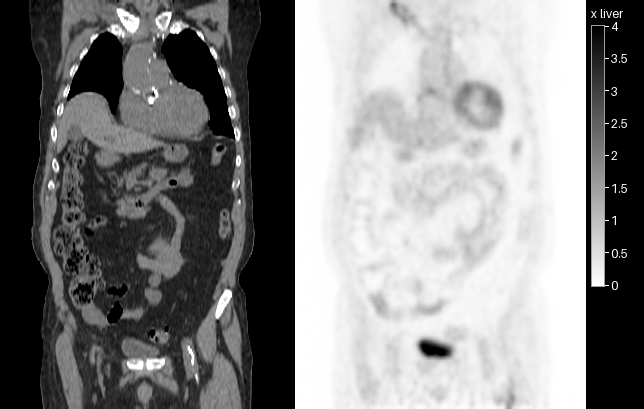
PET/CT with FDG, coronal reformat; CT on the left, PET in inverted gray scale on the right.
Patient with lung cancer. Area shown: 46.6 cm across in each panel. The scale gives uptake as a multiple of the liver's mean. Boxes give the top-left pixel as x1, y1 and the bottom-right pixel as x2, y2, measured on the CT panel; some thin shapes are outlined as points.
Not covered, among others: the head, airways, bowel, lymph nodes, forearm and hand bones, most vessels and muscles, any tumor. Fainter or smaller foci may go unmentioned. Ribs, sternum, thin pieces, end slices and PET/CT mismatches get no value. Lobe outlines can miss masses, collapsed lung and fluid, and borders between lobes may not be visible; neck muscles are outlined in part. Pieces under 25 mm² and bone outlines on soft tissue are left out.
The plane lies in the front part of the trunk.
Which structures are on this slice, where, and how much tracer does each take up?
| Structure | Location | Uptake |
|---|---|---|
| urinary bladder | x1=122 y1=340 x2=157 y2=358 | peak above 4 times the liver's mean, the top of the scale |
| gallbladder | x1=67 y1=125 x2=83 y2=139 | mean uptake 0.8 times the liver's |
| liver | x1=56 y1=94 x2=167 y2=152 | mean uptake on this slice 0.9 times the whole liver's mean |
| left lower lobe | x1=215 y1=125 x2=234 y2=136 | - |
| right middle lobe | outline 120,84 122,84 122,86 117,94 117,102 113,111 111,111 110,100 107,99 103,93 100,93 100,91 113,91 114,87 119,87 | - |
| left upper lobe | x1=162 y1=31 x2=230 y2=130 | mean uptake 0.2 times the liver's |
| right upper lobe | x1=70 y1=34 x2=122 y2=96 | mean uptake 0.2 times the liver's |
| pancreas | outline 139,165 144,165 139,177 128,177 127,180 123,181 123,186 117,186 117,178 121,178 123,172 129,172 130,169 138,169 and x1=150 y1=169 x2=167 y2=180 and x1=117 y1=197 x2=130 y2=205 and x1=114 y1=190 x2=116 y2=193 | mean uptake 0.7 times the liver's |
| stomach | x1=163 y1=144 x2=187 y2=161 and x1=97 y1=150 x2=118 y2=164 | mean uptake 0.8 times the liver's |
| myocardium | x1=155 y1=84 x2=208 y2=136 | mean uptake 1.2 times the liver's |
| right atrium | x1=118 y1=87 x2=142 y2=124 | mean uptake 0.9 times the liver's |
| left ventricle | x1=167 y1=94 x2=201 y2=130 | mean uptake 1.2 times the liver's |
| right ventricle | x1=135 y1=103 x2=165 y2=136 | mean uptake 0.7 times the liver's |
| aorta | x1=124 y1=44 x2=152 y2=86 | mean uptake 0.8 times the liver's |
| left external iliac or femoral artery | x1=186 y1=337 x2=197 y2=371 | - |
| right external iliac or femoral artery | x1=90 y1=347 x2=94 y2=361 | - |
| left femoral vein | x1=182 y1=343 x2=190 y2=371 | - |
| right femoral vein | x1=98 y1=356 x2=100 y2=361 | - |
| portal and splenic vein | x1=128 y1=178 x2=152 y2=186 | - |
| main pulmonary artery | x1=150 y1=62 x2=168 y2=90 | mean uptake 0.8 times the liver's |
| left gluteus minimus | x1=224 y1=309 x2=228 y2=314 | - |
| left iliopsoas | x1=197 y1=303 x2=217 y2=361 | mean uptake 0.5 times the liver's |
| left ilium | x1=216 y1=290 x2=231 y2=317 | mean uptake 0.4 times the liver's |
| left pubic bone near the pubic tubercle | x1=147 y1=359 x2=164 y2=371 | mean uptake 0.6 times the liver's |
| right pubic bone near the pubic tubercle | x1=127 y1=359 x2=142 y2=371 | - |
| left clavicle | x1=156 y1=12 x2=170 y2=30 | mean uptake 0.5 times the liver's |
| right clavicle | x1=117 y1=9 x2=138 y2=33 | mean uptake 0.5 times the liver's |
| right ribs | x1=108 y1=25 x2=113 y2=30 and x1=91 y1=34 x2=96 y2=43 and x1=80 y1=50 x2=86 y2=58 and x1=70 y1=66 x2=77 y2=77 and x1=64 y1=87 x2=69 y2=96 and x1=57 y1=106 x2=62 y2=115 and x1=51 y1=128 x2=55 y2=139 and x1=53 y1=159 x2=58 y2=171 and x1=48 y1=181 x2=53 y2=186 | - |
| left ribs | x1=174 y1=22 x2=187 y2=27 and x1=197 y1=31 x2=203 y2=40 and x1=210 y1=50 x2=216 y2=58 and x1=218 y1=69 x2=224 y2=77 and x1=225 y1=87 x2=230 y2=96 and x1=229 y1=106 x2=234 y2=118 and x1=234 y1=128 x2=239 y2=139 and x1=236 y1=156 x2=239 y2=164 and x1=232 y1=181 x2=239 y2=186 | - |
Focal uptake in the lower neck, right of the midline, at x1=95 y1=0 x2=112 y2=21: peak uptake 2.4 times the liver's mean. Focal uptake in the lower neck or upper chest, right of the midline, next to the right clavicle, at x1=114 y1=16 x2=117 y2=18: peak uptake 1.4 times the liver's mean.